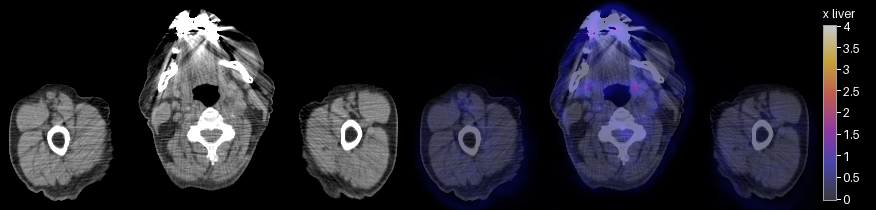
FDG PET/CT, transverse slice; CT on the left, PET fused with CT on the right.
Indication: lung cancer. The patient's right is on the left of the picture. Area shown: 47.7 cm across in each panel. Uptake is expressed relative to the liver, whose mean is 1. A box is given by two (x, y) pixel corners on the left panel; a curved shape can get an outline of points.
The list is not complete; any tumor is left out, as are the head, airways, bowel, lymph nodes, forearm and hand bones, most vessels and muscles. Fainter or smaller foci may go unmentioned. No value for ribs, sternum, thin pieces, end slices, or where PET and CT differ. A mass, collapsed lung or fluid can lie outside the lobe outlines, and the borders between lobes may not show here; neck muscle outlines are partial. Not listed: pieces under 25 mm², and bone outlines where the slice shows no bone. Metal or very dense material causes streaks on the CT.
Level of the middle cervical spine.
[{"structure": "left humerus", "location": "(341, 120)-(361, 149)", "uptake": "mean uptake 0.2 times the liver's"}, {"structure": "right humerus", "location": "(48, 125)-(68, 154)", "uptake": "mean uptake 0.1 times the liver's"}, {"structure": "cervical vertebrae (parts of two levels)", "location": "(202, 108)-(218, 116) and outline (219, 116) (225, 125) (232, 128) (233, 136) (229, 140) (223, 140) (215, 148) (216, 160) (212, 163) (207, 155) (207, 148) (197, 140) (190, 140) (187, 134) (191, 126) (198, 124) (200, 117) (207, 122) (213, 122)"}]